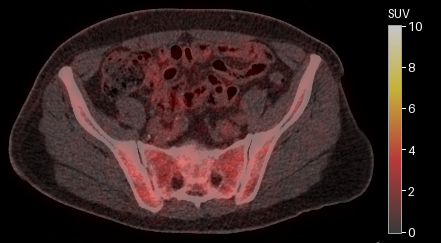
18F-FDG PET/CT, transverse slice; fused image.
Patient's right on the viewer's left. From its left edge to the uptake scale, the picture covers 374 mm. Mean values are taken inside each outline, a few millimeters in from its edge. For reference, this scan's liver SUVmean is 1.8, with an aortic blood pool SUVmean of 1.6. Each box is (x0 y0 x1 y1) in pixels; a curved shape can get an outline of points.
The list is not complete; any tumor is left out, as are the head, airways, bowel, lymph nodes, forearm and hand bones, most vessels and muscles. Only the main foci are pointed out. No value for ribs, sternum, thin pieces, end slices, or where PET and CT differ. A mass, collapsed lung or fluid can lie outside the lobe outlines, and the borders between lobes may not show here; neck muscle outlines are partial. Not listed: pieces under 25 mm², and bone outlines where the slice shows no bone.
The slice passes through the pelvis.
The left iliac artery is at (235 114 245 124). Right iliac artery at (173 119 181 127). Left iliac vein: (222 124 240 137). Right iliac vein: (147 121 161 135). Left deep back muscles (204 201 229 215): SUVmean 0.7. The right deep back muscles are at (166 199 194 218), SUVmean 0.7. Left gluteus maximus, outline 319,158 326,158 326,166 311,186 275,203 256,204 264,191 297,175, SUVmean 0.4. Right gluteus maximus outline 55,165 114,191 137,210 127,212 76,194 56,180 53,175: SUVmean 0.5. Left gluteus medius, outline 327,79 334,82 337,90 334,135 325,146 288,172 267,180 270,159 309,120, SUVmean 0.6. Right gluteus medius outline 47,105 57,110 79,139 117,164 125,178 125,189 116,189 88,172 64,163 50,152 41,132 41,116: SUVmean 0.5. The left gluteus minimus is at outline 318,70 323,71 325,78 314,110 305,123 289,135 284,135 306,107 312,92 313,78, SUVmean 0.5. Right gluteus minimus outline 58,87 66,93 69,107 78,123 100,142 101,147 85,140 67,124 59,104: SUVmean 0.5. Left iliopsoas (239 65 306 130): SUVmean 0.7. The right iliopsoas is at (84 96 145 138), SUVmean 0.6. The left ilium is at outline 312,54 317,54 320,61 305,107 275,141 254,197 236,203 249,161 249,139 255,133 274,127 286,115 306,77, SUVmean 1.8. Right ilium outline 62,67 71,68 75,86 95,123 118,141 138,144 138,160 145,168 160,209 150,210 138,203 113,151 79,123 69,91 59,77: SUVmean 2.0. Sacrum (139 139 249 209): SUVmean 2.4.